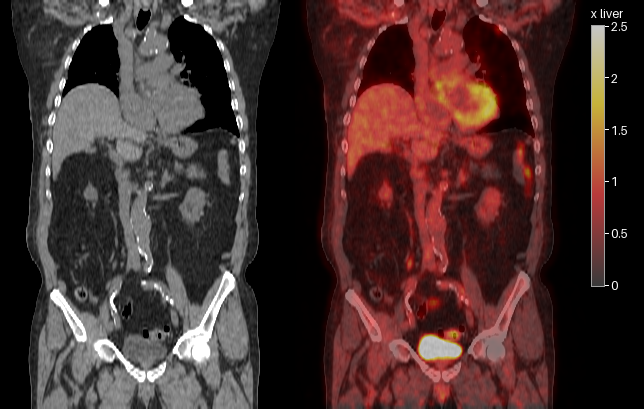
PET/CT with FDG, coronal reformat; CT on the left, PET fused with CT on the right.
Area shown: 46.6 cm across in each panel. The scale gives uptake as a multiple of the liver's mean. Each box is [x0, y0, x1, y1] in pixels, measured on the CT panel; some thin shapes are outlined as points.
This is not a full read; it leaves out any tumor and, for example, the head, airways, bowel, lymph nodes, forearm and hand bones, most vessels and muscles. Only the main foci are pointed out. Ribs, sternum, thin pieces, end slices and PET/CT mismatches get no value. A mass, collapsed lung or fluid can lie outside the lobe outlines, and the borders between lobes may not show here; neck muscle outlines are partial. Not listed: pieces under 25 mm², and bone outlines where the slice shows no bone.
The plane lies in the middle of the trunk.
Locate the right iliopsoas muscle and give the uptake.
At [73, 306, 105, 346] and [73, 359, 89, 383]; about 0.6 x liver.
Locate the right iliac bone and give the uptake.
Outline 52,290 58,290 61,293 64,302 67,303 75,317 78,318 85,331 85,339 76,339 64,312 51,299; about 0.6 x liver.
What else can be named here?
Left gluteus medius: [227, 290, 245, 342]; about 0.3 x liver
Portal or splenic vein: [108, 150, 123, 168] and [174, 162, 181, 171] and [108, 134, 113, 139]
Right common iliac vein: [127, 262, 134, 268]
Left ribs: [185, 16, 195, 21] and [205, 25, 211, 33] and [217, 41, 223, 49] and [224, 62, 228, 71] and [229, 81, 234, 90] and [232, 100, 236, 108] and [236, 116, 242, 127] and [240, 140, 244, 152] and [240, 165, 245, 174] and [240, 194, 243, 202]
Left ventricle: [158, 91, 193, 124]; about 1.2 x liver
Bladder: [122, 334, 166, 361]; peak above the display maximum of 2.5 x liver
Right gluteus minimus: [54, 306, 67, 339]; about 0.5 x liver
Right ribs: [101, 16, 111, 24] and [84, 25, 90, 33] and [73, 41, 78, 49] and [65, 56, 70, 68] and [60, 78, 64, 90] and [55, 97, 59, 105] and [48, 112, 54, 124] and [47, 140, 51, 152] and [46, 165, 49, 174] and [46, 190, 50, 196]
Lower lobe of the left lung: [188, 112, 238, 136]; about 0.1 x liver
Middle lobe of the right lung: [106, 78, 117, 96]
Left iliac vein: [171, 309, 178, 327]
Left adrenal: [161, 169, 173, 186]
Pulmonary artery: [136, 56, 170, 77]; about 0.8 x liver
Pancreas: [185, 165, 206, 180]
Upper lobe of the left lung: [169, 16, 231, 115] and [181, 69, 188, 77]; about 0.2 x liver
Upper lobe of the right lung: [64, 25, 119, 93]; about 0.2 x liver
Right pelvic bone: outline 97,340 109,340 110,343 113,343 113,346 123,359 126,359 133,368 138,368 139,372 143,372 143,380 137,380 136,377 133,377 127,371 124,362 119,361 118,358 114,358 113,361 106,361 105,358 100,358 95,349; about 0.6 x liver
Left kidney: [179, 187, 206, 221]; about 0.8 x liver
Liver: [52, 84, 146, 177]; mean uptake on this slice 1.0 times the whole liver's mean
Left femur: [192, 343, 209, 361]
Left lobe of the thyroid: [153, 0, 157, 11]
Left pubis: [147, 362, 165, 380]
Aorta: [130, 184, 151, 252] and [140, 34, 166, 55]; about 0.8 x liver
Left iliac bone and acetabulum: outline 226,272 234,278 234,286 226,293 217,309 210,336 208,339 197,339 187,358 178,358 177,355 173,355 174,347 177,346 178,340 183,334 200,327 202,318 205,317 207,309 210,308 217,296; about 0.5 x liver
Left common iliac artery: [144, 253, 152, 271]
Left iliac artery: outline 141,281 160,281 161,284 165,284 173,305 165,299 160,289 157,289 156,286 142,286
Left clavicle: [182, 0, 192, 5]
Left iliopsoas muscle: outline 167,269 173,269 180,278 187,302 191,306 194,306 195,303 201,303 214,281 220,281 215,299 212,300 202,315 201,321 198,322 193,330 185,330 182,318 175,308 166,277 and [204, 356, 221, 386]; about 0.5 x liver
Right clavicle: [99, 0, 107, 5]
Right kidney: [84, 184, 96, 199]
Heart muscle: outline 173,84 182,84 183,87 191,87 191,90 195,91 202,106 202,115 198,121 190,124 189,127 185,127 184,130 178,130 177,133 166,133 156,124 155,116 159,116 164,125 180,125 185,119 189,119 190,116 194,115 194,106 190,97 186,93 180,93 179,90 172,90; about 1.2 x liver
Right gluteus medius: [48, 318, 55, 330]
Right external iliac vein: [107, 322, 113, 333]
Left gluteus minimus: [216, 303, 229, 349]; about 0.4 x liver
Left atrium: [152, 84, 168, 111]
Stomach with its contents: [162, 137, 197, 158]; about 0.8 x liver
IVC: [118, 175, 139, 261]
Right atrium: [119, 87, 151, 127]; about 0.8 x liver
Right lobe of the thyroid: [134, 0, 139, 15]
Right iliac artery: [109, 275, 121, 327]